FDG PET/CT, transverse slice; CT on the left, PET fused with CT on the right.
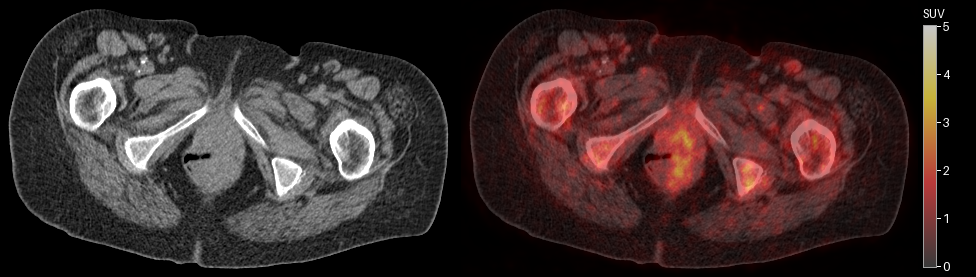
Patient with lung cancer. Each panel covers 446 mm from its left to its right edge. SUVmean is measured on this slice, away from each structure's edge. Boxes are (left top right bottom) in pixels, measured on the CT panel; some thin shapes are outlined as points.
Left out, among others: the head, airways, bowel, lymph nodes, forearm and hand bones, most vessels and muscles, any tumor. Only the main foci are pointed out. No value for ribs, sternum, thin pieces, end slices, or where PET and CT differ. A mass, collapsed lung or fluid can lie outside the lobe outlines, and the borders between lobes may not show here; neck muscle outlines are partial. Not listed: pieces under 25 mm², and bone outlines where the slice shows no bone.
The slice passes through the pelvis.
Left gluteus maximus, (232 181 375 240), mean SUV 0.6. The right gluteus maximus is at (68 132 175 227), mean SUV 0.6. Left iliopsoas muscle at (333 109 346 122). Right iliopsoas muscle at (115 81 118 88). The left ischium is at (272 157 301 196), mean SUV 1.9. Left ischiopubic ramus outline 233,104 237,104 241,114 254,126 266,148 259,147 233,119 230,113: mean SUV 1.2. Right ischiopubic ramus and ischium, outline 204,106 208,106 206,113 161,141 147,158 146,170 133,168 124,147 128,138 160,134, mean SUV 1.8. Left femur, (329 119 374 180), mean SUV 1.5. The right femur is at (69 78 115 130), mean SUV 1.6.